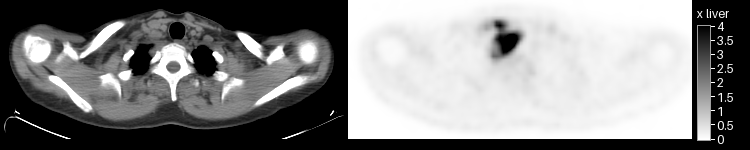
[18F]FDG PET/CT, axial view; left: CT; right: PET, darker meaning more uptake.
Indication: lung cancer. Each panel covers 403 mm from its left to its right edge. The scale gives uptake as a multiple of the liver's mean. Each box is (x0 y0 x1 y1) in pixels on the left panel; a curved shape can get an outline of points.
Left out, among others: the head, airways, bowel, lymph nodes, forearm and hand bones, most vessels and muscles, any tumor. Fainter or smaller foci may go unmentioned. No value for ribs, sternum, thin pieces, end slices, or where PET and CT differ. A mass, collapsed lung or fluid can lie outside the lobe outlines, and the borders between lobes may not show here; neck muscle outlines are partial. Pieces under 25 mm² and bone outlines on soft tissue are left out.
Lower neck and top of the chest.
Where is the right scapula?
Outline 50,75 59,77 91,108 86,110 81,107 64,89 49,79 and (54 46 78 63) and (102 76 117 84).
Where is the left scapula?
Outline 297,76 306,76 307,78 303,82 258,103 262,97 283,82 and (267 48 290 64) and (224 79 242 94) and (307 59 315 65).
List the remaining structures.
Left humerus: (299 41 317 63)
Right humerus: (24 35 50 63); mean uptake 0.1 times the liver's
Left deep back muscles: (177 79 197 100); mean uptake 0.4 times the liver's
Left upper lobe: (193 46 216 75)
Left clavicle: (240 34 261 56)
Right ribs: (123 50 133 60) and (149 52 160 62) and (120 71 131 79)
Right deep back muscles: (145 77 168 98); mean uptake 0.4 times the liver's
Right clavicle: outline 115,23 120,24 120,26 94,50 79,57 78,54 86,50 102,31
Right upper lobe: (130 45 148 73)
Left ribs: (212 52 222 62) and (186 53 192 61) and (214 72 226 80)
Vertebrae (parts of two levels): (162 43 185 54) and outline 164,56 181,56 193,70 175,83 174,100 169,82 160,74 151,72
There is a focus of increased uptake in the chest, right of the midline, next to the right upper lobe (peak over 4 x liver, where the scale ends), at (138 19 175 60).